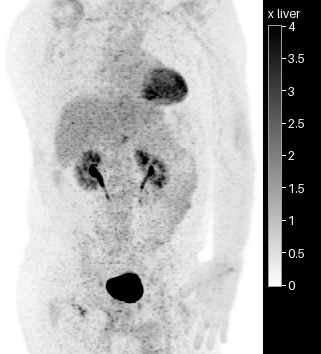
FDG PET maximum intensity projection (MIP), seen from 35° right of the front (right anterior oblique), from the shoulders to the upper thighs; darker means more uptake.
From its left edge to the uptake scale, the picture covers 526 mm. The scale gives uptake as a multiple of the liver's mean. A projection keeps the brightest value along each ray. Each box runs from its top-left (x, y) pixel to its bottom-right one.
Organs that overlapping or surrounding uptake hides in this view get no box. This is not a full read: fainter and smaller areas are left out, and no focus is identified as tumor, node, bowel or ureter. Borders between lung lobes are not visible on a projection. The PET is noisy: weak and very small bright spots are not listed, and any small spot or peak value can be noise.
[{"structure": "heart", "location": "(108, 59) to (189, 106)", "uptake": "peak over 4 x liver, where the scale ends"}, {"structure": "liver", "location": "(53, 94) to (160, 170)", "uptake": "projected value about 1.5 x the liver's mean"}, {"structure": "left kidney", "location": "(130, 143) to (173, 193)", "uptake": "peak over 4 x liver, where the scale ends"}, {"structure": "right kidney", "location": "(69, 141) to (107, 192)", "uptake": "peak over 4 x liver, where the scale ends"}, {"structure": "urinary bladder", "location": "(104, 270) to (145, 306)", "uptake": "peak over 4 x liver, where the scale ends"}]
There is a focus of increased uptake in the chest, near the midline (peak uptake 2.3 times the liver's mean), at (111, 56) to (120, 62). Focal uptake at the level of the lower neck or upper chest, 14 cm right of the midline, at (67, 0) to (84, 12): peak uptake 1.9 times the liver's mean.